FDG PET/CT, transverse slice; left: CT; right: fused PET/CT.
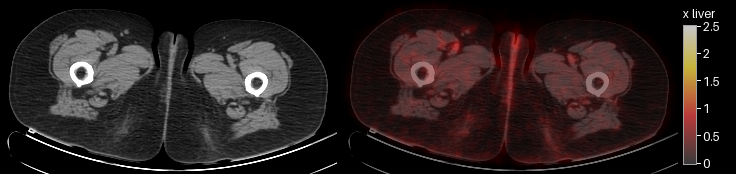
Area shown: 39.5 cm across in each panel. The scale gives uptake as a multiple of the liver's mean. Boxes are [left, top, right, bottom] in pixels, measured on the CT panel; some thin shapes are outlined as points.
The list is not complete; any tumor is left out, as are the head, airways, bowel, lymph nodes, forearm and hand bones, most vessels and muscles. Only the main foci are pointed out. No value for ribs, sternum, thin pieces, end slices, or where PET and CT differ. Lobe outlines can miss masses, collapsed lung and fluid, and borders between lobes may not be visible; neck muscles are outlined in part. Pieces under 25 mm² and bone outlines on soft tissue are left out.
Upper thighs.
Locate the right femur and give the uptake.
At [69, 61, 93, 85]; about 0.3 x liver.
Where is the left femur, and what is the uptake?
At [245, 72, 267, 95]; about 0.2 x liver.
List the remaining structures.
Left gluteus maximus: [237, 105, 274, 134]; about 0.2 x liver
Right gluteus maximus: [58, 93, 94, 118]; about 0.2 x liver